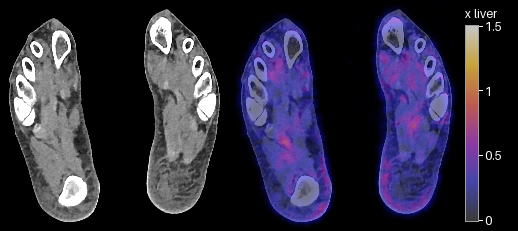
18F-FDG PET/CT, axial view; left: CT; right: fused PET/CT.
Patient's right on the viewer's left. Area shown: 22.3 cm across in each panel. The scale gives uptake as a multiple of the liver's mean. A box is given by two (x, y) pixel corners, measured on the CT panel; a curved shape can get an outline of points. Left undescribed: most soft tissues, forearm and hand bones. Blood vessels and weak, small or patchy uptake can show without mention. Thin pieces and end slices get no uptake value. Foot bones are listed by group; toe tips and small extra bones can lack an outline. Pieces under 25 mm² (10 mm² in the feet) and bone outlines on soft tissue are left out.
The slice passes through the ankles or feet.
Structures:
Left metatarsal bones: (193, 53)-(215, 120) and (150, 15)-(172, 52) and (184, 36)-(194, 52); mean uptake 0.2 times the liver's
Right metatarsal bones: (13, 39)-(41, 124) and (52, 27)-(69, 66); mean uptake 0.1 times the liver's
Right tarsal bones: (59, 176)-(86, 206) and (27, 113)-(34, 124); mean uptake 0.1 times the liver's